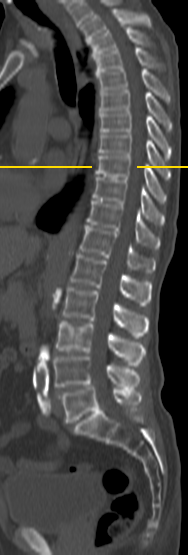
The yellow line on this side view shows where the following axial slice lies.
The line runs through the body of T9.
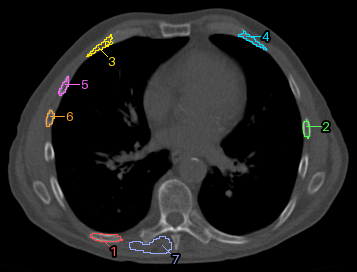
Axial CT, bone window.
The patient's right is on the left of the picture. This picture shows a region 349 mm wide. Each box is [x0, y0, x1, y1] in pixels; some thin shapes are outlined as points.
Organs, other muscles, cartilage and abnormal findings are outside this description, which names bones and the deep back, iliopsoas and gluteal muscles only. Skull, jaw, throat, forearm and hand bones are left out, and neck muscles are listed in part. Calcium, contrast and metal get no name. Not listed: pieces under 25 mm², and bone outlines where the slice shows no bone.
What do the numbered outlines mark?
1: right rib 9
2: left rib 6
3: right rib 4
4: left rib 4
5: right rib 5
6: right rib 6
7: right paraspinal muscles
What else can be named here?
Part of T8: [171, 235, 179, 248]
T9: [141, 179, 209, 243]
Left rib 5: [289, 76, 300, 98]
Left rib 7: [298, 156, 306, 178]
Left rib 8: [273, 199, 294, 229]
Left rib 9: [204, 226, 246, 243] and [192, 211, 200, 222]
Right rib 7: [46, 142, 54, 161]
Right rib 8: [50, 178, 65, 209]
Sternum: [159, 22, 190, 36]
Left scapula: [308, 173, 323, 192]
Right scapula: [34, 181, 50, 202]
Left paraspinal muscles: [181, 236, 220, 255]